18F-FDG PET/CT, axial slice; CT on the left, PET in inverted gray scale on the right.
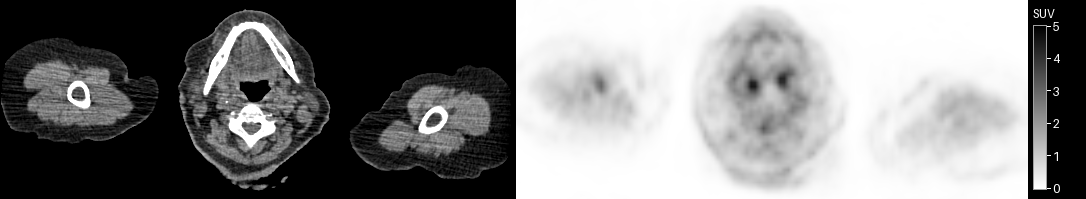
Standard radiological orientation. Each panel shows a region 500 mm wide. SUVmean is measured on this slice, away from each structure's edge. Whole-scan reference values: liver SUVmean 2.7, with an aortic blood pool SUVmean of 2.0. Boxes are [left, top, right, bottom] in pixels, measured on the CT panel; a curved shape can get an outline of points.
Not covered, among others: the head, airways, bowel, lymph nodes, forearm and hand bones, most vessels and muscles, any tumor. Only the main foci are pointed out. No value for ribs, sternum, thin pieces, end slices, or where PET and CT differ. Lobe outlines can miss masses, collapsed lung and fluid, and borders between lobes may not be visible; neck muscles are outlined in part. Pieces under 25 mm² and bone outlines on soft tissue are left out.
Level of the upper cervical spine.
On this slice:
Left humerus: [419, 106, 447, 134]; SUVmean about 1.1
Right humerus: [67, 80, 89, 108]; SUVmean about 1.5
Cervical vertebra: [229, 105, 274, 146]; SUVmean about 1.9
Focal uptake at the level of the upper neck, right of the midline, in front of the spine, at [233, 80, 241, 89]: peak SUV 4.6 in this picture. Focal uptake at the level of the upper neck, left of the midline, in front of the spine, at [262, 74, 269, 84]: peak SUV 4.3 in this picture.